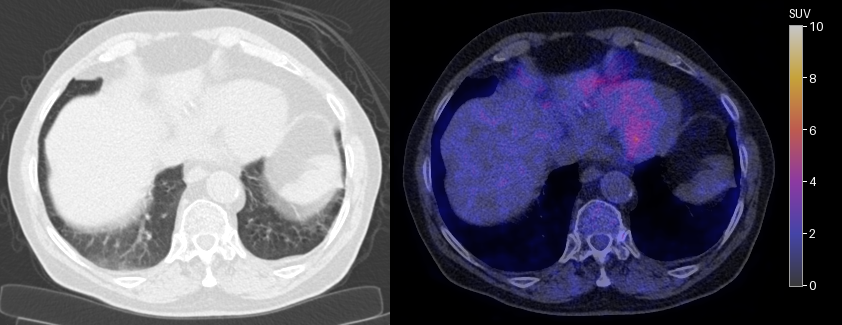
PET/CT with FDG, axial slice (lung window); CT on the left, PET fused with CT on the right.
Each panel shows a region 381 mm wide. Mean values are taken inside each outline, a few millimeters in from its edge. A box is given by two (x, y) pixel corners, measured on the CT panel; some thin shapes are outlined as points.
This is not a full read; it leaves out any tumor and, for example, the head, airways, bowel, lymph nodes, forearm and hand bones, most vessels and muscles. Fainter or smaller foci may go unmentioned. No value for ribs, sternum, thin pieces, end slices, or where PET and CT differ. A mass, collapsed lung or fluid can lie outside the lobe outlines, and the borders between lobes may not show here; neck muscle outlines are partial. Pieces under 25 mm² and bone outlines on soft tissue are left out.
Lower chest and upper abdomen.
Liver (45, 75)-(166, 224) and (156, 68)-(203, 108): SUVmean 1.7. Left lower lobe, (236, 158)-(344, 260) and (336, 133)-(346, 180), SUVmean 0.4. Right lower lobe, outline (51, 118) (54, 120) (43, 139) (47, 192) (57, 214) (75, 229) (109, 229) (129, 224) (147, 208) (156, 175) (167, 167) (181, 164) (186, 186) (175, 210) (171, 246) (158, 263) (135, 271) (101, 268) (79, 254) (56, 231) (45, 211) (38, 183) (39, 132) (45, 119), SUVmean 0.5. Right middle lobe: outline (73, 78) (100, 78) (101, 83) (94, 92) (71, 97) (55, 117) (45, 118) (51, 105). The spleen is at (285, 167)-(331, 203), SUVmean 1.2. The myocardium is at (219, 90)-(289, 160), SUVmean 2.4. The right atrium is at (178, 121)-(198, 148). Left ventricle at (248, 109)-(269, 137). The right ventricle is at (187, 79)-(269, 132), SUVmean 2.3. Aorta, (207, 170)-(240, 201), SUVmean 1.2. Inferior vena cava, (156, 141)-(186, 166), SUVmean 1.1. Left deep back muscles, (216, 261)-(271, 294), SUVmean 1.1. Right deep back muscles, (142, 264)-(200, 298), SUVmean 1.1. The vertebrae (parts of two levels) are at (179, 199)-(235, 260) and (202, 269)-(215, 286), SUVmean 1.8. The right ribs are at (41, 90)-(58, 118) and (30, 156)-(37, 188) and (47, 227)-(84, 265) and (164, 235)-(182, 262) and (113, 278)-(144, 286). Left ribs: (278, 56)-(297, 72) and (327, 93)-(343, 118) and (345, 145)-(352, 172) and (329, 199)-(349, 243) and (229, 230)-(246, 257) and (275, 264)-(304, 277).